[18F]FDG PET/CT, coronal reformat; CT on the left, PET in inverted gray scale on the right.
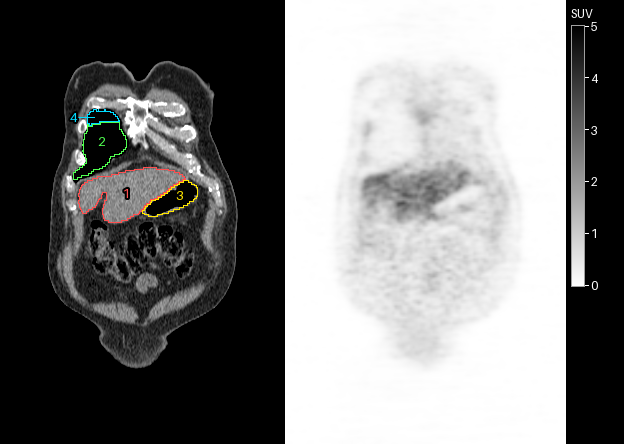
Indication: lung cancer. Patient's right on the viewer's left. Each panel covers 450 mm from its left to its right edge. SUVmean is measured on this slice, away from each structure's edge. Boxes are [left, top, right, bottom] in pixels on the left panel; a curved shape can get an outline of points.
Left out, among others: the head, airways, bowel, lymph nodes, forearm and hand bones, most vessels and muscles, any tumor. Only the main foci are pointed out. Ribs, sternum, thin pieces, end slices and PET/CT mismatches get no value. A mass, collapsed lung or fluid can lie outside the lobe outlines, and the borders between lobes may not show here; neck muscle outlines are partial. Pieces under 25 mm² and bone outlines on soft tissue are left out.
The plane lies in the front part of the trunk.
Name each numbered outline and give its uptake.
1: liver, SUVmean about 2.3
2: right middle lobe, SUVmean about 0.3
3: stomach, SUVmean about 0.7
4: right upper lobe
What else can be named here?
Sternum: [130, 97, 147, 140]
Right ribs: [87, 97, 100, 108] and [78, 120, 85, 132] and [75, 150, 83, 164] and [67, 176, 70, 179]
Left ribs: [180, 105, 184, 115] and [183, 126, 194, 141]